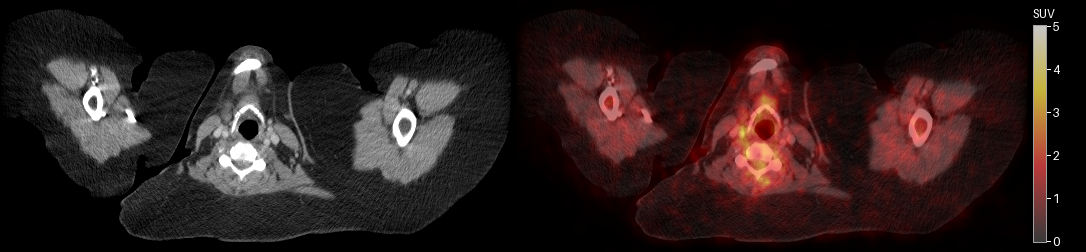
PET/CT with FDG, axial slice; CT on the left, PET fused with CT on the right.
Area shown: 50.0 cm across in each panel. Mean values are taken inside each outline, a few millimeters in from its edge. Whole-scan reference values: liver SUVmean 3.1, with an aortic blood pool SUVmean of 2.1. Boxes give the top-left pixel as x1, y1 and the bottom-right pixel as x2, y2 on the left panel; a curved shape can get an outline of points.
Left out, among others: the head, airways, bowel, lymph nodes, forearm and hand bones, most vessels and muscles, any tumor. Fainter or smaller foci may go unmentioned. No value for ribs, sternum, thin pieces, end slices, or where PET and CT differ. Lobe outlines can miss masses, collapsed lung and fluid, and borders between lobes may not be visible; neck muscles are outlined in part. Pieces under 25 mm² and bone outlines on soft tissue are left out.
Level of the middle cervical spine.
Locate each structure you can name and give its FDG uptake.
| Structure | Location | Uptake |
|---|---|---|
| left deep back muscles (part) | x1=246 y1=173 x2=263 y2=188 | - |
| left humerus | x1=393 y1=108 x2=415 y2=146 | SUVmean about 1.7 |
| right humerus | x1=83 y1=85 x2=102 y2=120 | SUVmean about 1.5 |
| cervical vertebrae (parts of two levels) | x1=234 y1=143 x2=253 y2=152 and x1=231 y1=147 x2=237 y2=157 and x1=246 y1=149 x2=256 y2=160 and x1=220 y1=155 x2=265 y2=177 | - |